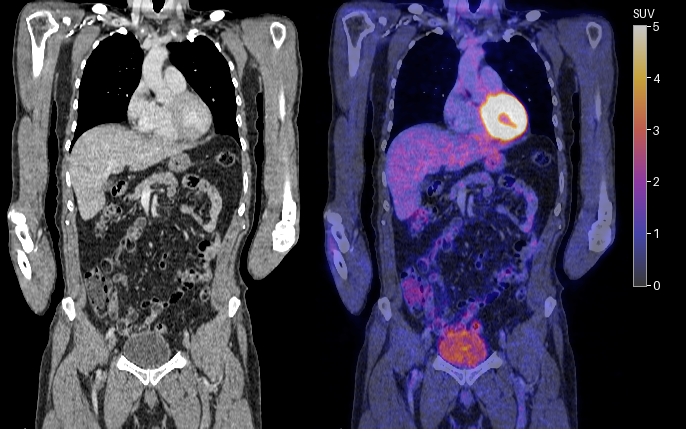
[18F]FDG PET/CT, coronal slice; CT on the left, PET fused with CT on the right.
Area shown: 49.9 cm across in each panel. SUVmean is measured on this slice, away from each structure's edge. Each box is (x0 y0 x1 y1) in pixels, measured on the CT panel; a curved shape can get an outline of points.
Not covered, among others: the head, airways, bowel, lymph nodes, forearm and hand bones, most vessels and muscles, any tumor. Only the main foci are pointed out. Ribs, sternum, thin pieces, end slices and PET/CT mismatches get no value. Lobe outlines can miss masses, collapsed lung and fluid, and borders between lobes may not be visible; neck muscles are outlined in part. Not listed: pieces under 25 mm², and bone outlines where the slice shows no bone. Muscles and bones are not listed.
The plane lies in the front part of the trunk.
| Structure | Location | Uptake |
|---|---|---|
| urinary bladder | (123 332 170 366) | peak SUV 4.0 in this picture |
| gallbladder | (102 180 111 190) | SUVmean 0.7 |
| liver | (69 126 190 220) | SUVmean 1.6 |
| left lower lobe | (216 122 239 143) | - |
| right lower lobe | (70 97 125 147) | SUVmean 0.2 |
| right middle lobe | (79 79 135 111) | SUVmean 0.3 |
| left upper lobe | (169 36 235 126) | SUVmean 0.3 |
| right upper lobe | (80 34 142 83) | SUVmean 0.3 |
| pancreas | outline 166,170 172,172 177,184 165,184 155,181 143,187 139,198 129,198 136,185 145,178 151,174 165,172 | SUVmean 1.1 |
| stomach | (168 152 190 171) | SUVmean 1.8 |
| left thyroid lobe | (158 0 173 18) | - |
| right thyroid lobe | (141 0 157 18) | - |
| myocardium | (167 92 212 140) | above SUV 5, the top of the scale |
| right atrium | (127 82 154 132) | SUVmean 1.1 |
| left ventricle | (180 99 206 136) | above SUV 5, the top of the scale |
| right ventricle | (147 103 179 140) | SUVmean 1.6 |
| aorta | (141 47 168 102) | SUVmean 1.3 |
| left external iliac artery | (183 330 189 336) | - |
| right iliac artery | (106 326 114 336) | - |
| left external iliac or femoral vein | (182 337 189 347) | - |
| right external iliac or femoral vein | (108 333 116 349) | - |
| portal and splenic vein | (144 185 149 190) and (127 161 132 164) | - |
| main pulmonary artery | (163 66 184 95) | SUVmean 1.3 |